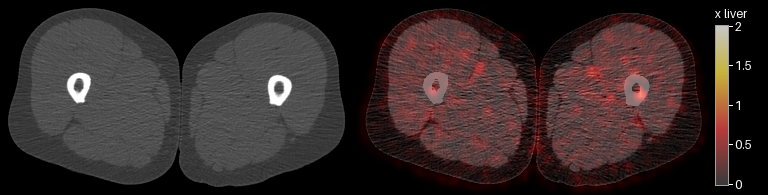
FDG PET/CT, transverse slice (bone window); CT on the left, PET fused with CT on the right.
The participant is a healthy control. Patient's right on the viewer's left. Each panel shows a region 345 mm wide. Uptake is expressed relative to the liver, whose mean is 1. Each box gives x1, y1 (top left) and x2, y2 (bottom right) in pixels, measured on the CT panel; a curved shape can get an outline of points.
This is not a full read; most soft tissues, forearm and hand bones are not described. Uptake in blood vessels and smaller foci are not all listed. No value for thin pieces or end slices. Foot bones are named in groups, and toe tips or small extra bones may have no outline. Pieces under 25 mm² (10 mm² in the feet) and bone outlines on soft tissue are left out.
Thighs.
[{"structure": "left femur", "location": "x1=267 y1=74 x2=292 y2=106", "uptake": "mean uptake 0.3 times the liver's"}, {"structure": "right femur", "location": "x1=66 y1=71 x2=91 y2=103", "uptake": "mean uptake 0.3 times the liver's"}]